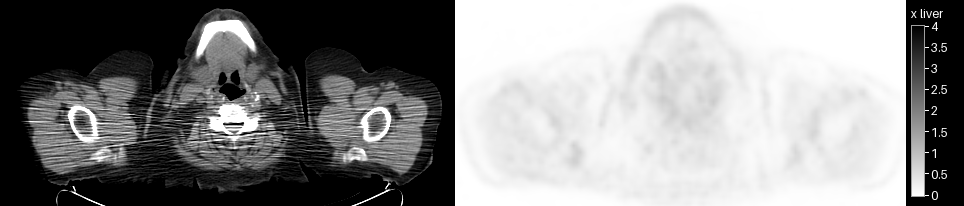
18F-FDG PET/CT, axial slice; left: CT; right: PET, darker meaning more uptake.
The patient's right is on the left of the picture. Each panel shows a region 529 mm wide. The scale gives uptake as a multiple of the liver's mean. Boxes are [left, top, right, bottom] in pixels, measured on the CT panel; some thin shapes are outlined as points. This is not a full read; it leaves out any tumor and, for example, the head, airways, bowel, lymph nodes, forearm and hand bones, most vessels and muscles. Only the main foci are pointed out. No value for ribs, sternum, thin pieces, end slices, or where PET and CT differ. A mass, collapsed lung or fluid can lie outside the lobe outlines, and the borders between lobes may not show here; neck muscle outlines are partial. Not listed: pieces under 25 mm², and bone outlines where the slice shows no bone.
Level of the middle cervical spine.
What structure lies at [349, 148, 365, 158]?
Left scapula.
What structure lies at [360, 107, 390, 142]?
Left humerus, mean uptake 0.2 times the liver's.
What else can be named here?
Right humerus: [68, 105, 98, 143]; mean uptake 0.2 times the liver's
Right scapula: [93, 149, 106, 159]
Cervical vertebra: [209, 105, 258, 134] and [229, 136, 238, 140]